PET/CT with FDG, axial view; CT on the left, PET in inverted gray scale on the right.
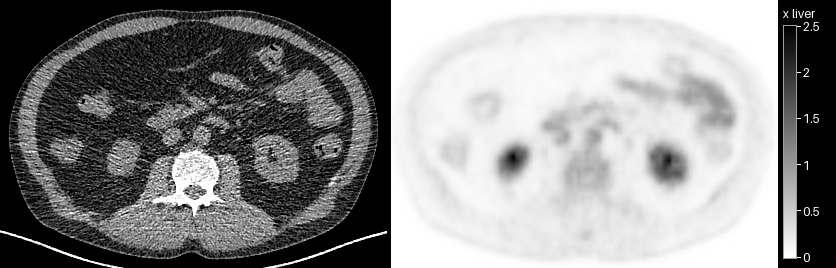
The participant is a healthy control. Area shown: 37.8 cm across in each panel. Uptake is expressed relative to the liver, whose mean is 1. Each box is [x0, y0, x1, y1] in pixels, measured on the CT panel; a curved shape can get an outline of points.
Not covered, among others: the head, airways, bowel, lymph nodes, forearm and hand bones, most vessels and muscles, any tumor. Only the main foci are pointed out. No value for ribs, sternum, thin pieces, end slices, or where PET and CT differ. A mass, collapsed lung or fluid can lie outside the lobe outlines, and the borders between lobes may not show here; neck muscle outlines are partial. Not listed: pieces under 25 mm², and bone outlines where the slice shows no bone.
Abdomen.
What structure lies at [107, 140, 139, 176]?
Right kidney, mean uptake 1.5 times the liver's.
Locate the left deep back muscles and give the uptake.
At [199, 207, 269, 248]; mean uptake 0.2 times the liver's.
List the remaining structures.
Aorta: [193, 126, 210, 145]; mean uptake 0.9 times the liver's
Vertebra: [153, 150, 220, 213]; mean uptake 0.7 times the liver's
Right psoas: [147, 158, 169, 194]; mean uptake 0.2 times the liver's
Left kidney: [253, 135, 299, 182]; mean uptake 1.1 times the liver's
Right deep back muscles: [112, 206, 189, 246]; mean uptake 0.2 times the liver's
Inferior vena cava: [162, 129, 181, 145]; mean uptake 0.8 times the liver's
Pancreas: [157, 103, 193, 122]; mean uptake 0.5 times the liver's
Left psoas: [218, 155, 238, 196]; mean uptake 0.2 times the liver's
On PET there is increased uptake at [274, 156, 279, 164], in or next to the left kidney (peak uptake 2.3 times the liver's mean). On PET there is increased uptake at [118, 153, 125, 163], in or next to the right kidney (peak above 2.5 times the liver's mean, the top of the scale).